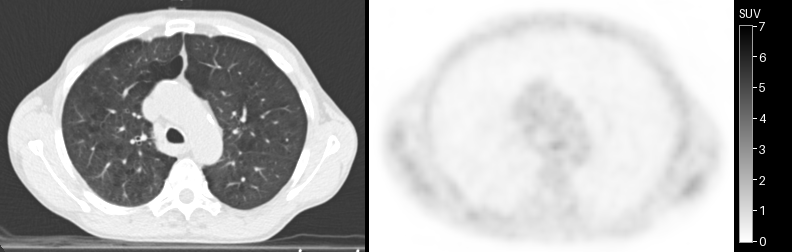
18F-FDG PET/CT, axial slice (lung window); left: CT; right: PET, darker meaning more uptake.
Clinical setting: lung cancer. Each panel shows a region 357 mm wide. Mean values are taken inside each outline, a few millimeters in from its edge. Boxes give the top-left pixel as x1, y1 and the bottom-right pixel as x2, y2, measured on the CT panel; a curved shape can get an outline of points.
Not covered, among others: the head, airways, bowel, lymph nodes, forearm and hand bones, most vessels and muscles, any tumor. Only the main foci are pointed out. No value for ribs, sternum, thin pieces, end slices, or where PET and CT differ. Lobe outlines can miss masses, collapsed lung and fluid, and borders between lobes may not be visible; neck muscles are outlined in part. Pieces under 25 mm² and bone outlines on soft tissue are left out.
The slice passes through the chest.
[{"structure": "left lower lobe", "location": "x1=202 y1=145 x2=298 y2=209", "uptake": "SUVmean 0.3"}, {"structure": "left upper lobe", "location": "x1=185 y1=34 x2=307 y2=159", "uptake": "SUVmean 0.3"}, {"structure": "right upper lobe", "location": "x1=62 y1=33 x2=182 y2=206", "uptake": "SUVmean 0.3"}, {"structure": "aorta", "location": "x1=155 y1=83 x2=221 y2=162", "uptake": "SUVmean 1.0"}, {"structure": "left deep back muscles", "location": "x1=192 y1=211 x2=221 y2=229", "uptake": "SUVmean 0.8"}, {"structure": "right deep back muscles", "location": "x1=146 y1=210 x2=182 y2=229", "uptake": "SUVmean 0.8"}, {"structure": "left scapula", "location": "outline 331,136 336,137 339,143 338,148 327,155 311,179 294,196 288,198 290,191 303,183 319,164"}, {"structure": "right scapula", "location": "outline 34,140 42,143 42,154 55,175 75,197 87,204 88,210 84,210 67,193 41,157 31,150 29,142"}, {"structure": "sternum", "location": "x1=165 y1=19 x2=194 y2=34"}, {"structure": "vertebrae (parts of two levels)", "location": "x1=169 y1=159 x2=201 y2=181 and outline 183,184 198,184 201,195 210,200 219,212 214,215 201,206 193,209 174,206 161,215 154,215 155,208 172,196 175,187 and x1=180 y1=208 x2=191 y2=218", "uptake": "SUVmean 0.9"}, {"structure": "right ribs", "location": "x1=103 y1=33 x2=128 y2=52 and x1=63 y1=67 x2=82 y2=92 and x1=55 y1=131 x2=73 y2=176 and x1=151 y1=182 x2=171 y2=208 and outline 86,193 101,199 106,204 131,208 131,212 105,212 95,206 86,196"}, {"structure": "left ribs", "location": "x1=232 y1=31 x2=254 y2=42 and x1=269 y1=51 x2=291 y2=72 and x1=300 y1=91 x2=313 y2=118 and x1=291 y1=151 x2=308 y2=186 and x1=203 y1=184 x2=210 y2=197"}]